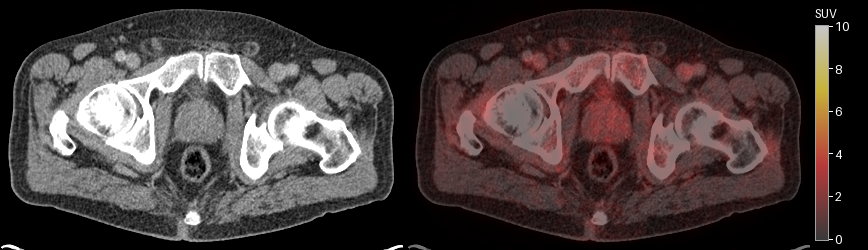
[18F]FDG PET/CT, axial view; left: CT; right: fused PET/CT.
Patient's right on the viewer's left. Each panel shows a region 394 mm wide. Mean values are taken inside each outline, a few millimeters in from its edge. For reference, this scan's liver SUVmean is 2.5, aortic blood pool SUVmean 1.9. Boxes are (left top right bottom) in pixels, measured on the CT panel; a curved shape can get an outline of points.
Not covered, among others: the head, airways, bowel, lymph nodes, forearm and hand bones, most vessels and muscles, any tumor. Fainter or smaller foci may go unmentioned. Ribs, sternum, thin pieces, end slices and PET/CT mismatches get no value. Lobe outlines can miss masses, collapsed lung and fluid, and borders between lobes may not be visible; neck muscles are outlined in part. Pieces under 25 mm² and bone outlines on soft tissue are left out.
The slice passes through the pelvis.
Anatomy and uptake:
- Left femoral artery: (287 63 298 75)
- Right femoral artery: (114 51 124 61)
- Left femoral vein: (270 63 286 79); mean SUV 2.0, below the liver
- Right femoral vein: (125 53 140 67)
- Left gluteus maximus: (216 167 372 219); mean SUV 0.6
- Right gluteus maximus: (30 150 166 213); mean SUV 0.7
- Right gluteus medius: (36 105 50 141)
- Left iliopsoas muscle: (296 77 329 112); mean SUV 0.9
- Right iliopsoas muscle: (84 57 115 76); mean SUV 0.8
- Left ischium: (241 114 281 179); mean SUV 1.1
- Left pubis: (205 53 249 95); mean SUV 1.7
- Right pelvic bone: outline 187,53 200,56 201,72 188,76 175,90 158,90 149,100 155,153 152,161 142,164 129,153 108,144 108,137 132,128 138,117 144,115 138,97 117,83 146,76 163,67 170,57; mean SUV 1.2
- Coccyx or lowest sacrum: (185 211 198 224)
- Left femur: (266 101 360 173); mean SUV 0.7
- Right femur: (50 83 135 154); mean SUV 0.6